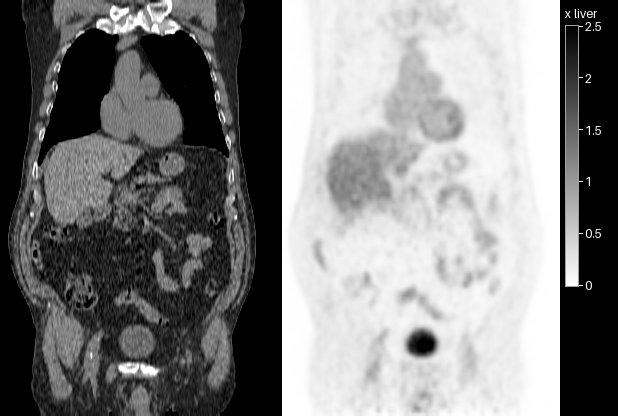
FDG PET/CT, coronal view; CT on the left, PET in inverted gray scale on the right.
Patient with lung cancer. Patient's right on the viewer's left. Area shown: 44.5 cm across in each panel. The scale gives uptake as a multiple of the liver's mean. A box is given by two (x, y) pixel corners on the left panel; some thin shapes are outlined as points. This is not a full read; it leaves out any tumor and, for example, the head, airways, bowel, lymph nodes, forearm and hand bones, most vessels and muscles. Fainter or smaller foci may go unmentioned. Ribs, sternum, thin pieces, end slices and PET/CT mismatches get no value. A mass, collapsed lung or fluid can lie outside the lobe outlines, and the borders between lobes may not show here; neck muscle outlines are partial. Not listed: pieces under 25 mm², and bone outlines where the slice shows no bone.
The plane lies in the front part of the trunk.
Urinary bladder (121, 325)-(153, 356): peak over 2.5 x liver, where the scale ends. Gallbladder (77, 210)-(92, 227): mean uptake 0.3 times the liver's. The liver is at (44, 134)-(142, 224), here 1.0 times the whole liver's mean. Left lower lobe (184, 125)-(228, 155): mean uptake 0.1 times the liver's. The right lower lobe is at outline (67, 131) (88, 131) (88, 133) (80, 133) (79, 137) (67, 137) (66, 140) (56, 140) (43, 153) (41, 162) (39, 162) (43, 141) (52, 141) (53, 138) (60, 138) (61, 134) (66, 134). The right middle lobe is at (44, 84)-(108, 140), mean uptake 0.2 times the liver's. The left upper lobe is at (140, 31)-(219, 133), mean uptake 0.2 times the liver's. The right upper lobe is at (59, 31)-(118, 87), mean uptake 0.1 times the liver's. Pancreas, (113, 181)-(135, 230) and (137, 172)-(168, 184), mean uptake 0.5 times the liver's. The stomach is at (159, 153)-(183, 177), mean uptake 0.5 times the liver's. Myocardium, outline (151, 97) (154, 100) (172, 100) (173, 103) (177, 103) (180, 109) (183, 119) (182, 130) (176, 140) (173, 140) (172, 143) (167, 143) (166, 146) (149, 146) (148, 143) (143, 143) (142, 140) (139, 140) (135, 133) (133, 116) (136, 116) (143, 133) (147, 134) (148, 138) (153, 138) (154, 141) (168, 138) (169, 134) (172, 134) (175, 130) (176, 116) (173, 109) (169, 105) (153, 105) (152, 108) (147, 102), mean uptake 0.7 times the liver's. Right atrium, (98, 88)-(131, 140), mean uptake 0.7 times the liver's. Left ventricle, (134, 103)-(175, 140), mean uptake 0.8 times the liver's. The aorta is at (114, 50)-(143, 105), mean uptake 0.7 times the liver's. The left femoral artery is at (187, 350)-(191, 362). Right external iliac or femoral artery: outline (97, 332) (102, 332) (102, 334) (96, 343) (93, 344) (90, 365) (86, 374) (84, 365) (86, 350) (89, 341). Left femoral vein: (182, 360)-(183, 365). Right femoral vein at (90, 344)-(98, 374). The portal and splenic vein is at (126, 191)-(139, 199) and (102, 169)-(109, 174). The main pulmonary artery is at (140, 75)-(158, 96), mean uptake 0.7 times the liver's. Left iliopsoas: (204, 322)-(218, 356). Right iliopsoas, (53, 310)-(84, 365), mean uptake 0.2 times the liver's. Left pubic bone near the pubic tubercle at (140, 366)-(157, 374). The right pubic bone near the pubic tubercle is at (119, 363)-(137, 374). Left clavicle, (148, 0)-(171, 24), mean uptake 0.4 times the liver's. The right clavicle is at (110, 6)-(127, 21). Sternum: (117, 13)-(155, 33). Right ribs at (76, 31)-(82, 37) and (62, 47)-(68, 52) and (54, 63)-(59, 71) and (53, 81)-(56, 90) and (47, 103)-(52, 115) and (40, 128)-(44, 140) and (33, 163)-(36, 177). The left ribs are at (170, 22)-(178, 33) and (190, 34)-(197, 40) and (205, 53)-(210, 62) and (211, 72)-(216, 80) and (214, 94)-(218, 102) and (219, 113)-(224, 121) and (226, 138)-(230, 149) and (229, 169)-(233, 180).
On PET there is increased uptake at (127, 335)-(152, 352), in or next to the urinary bladder (peak over 2.5 x liver, where the scale ends).